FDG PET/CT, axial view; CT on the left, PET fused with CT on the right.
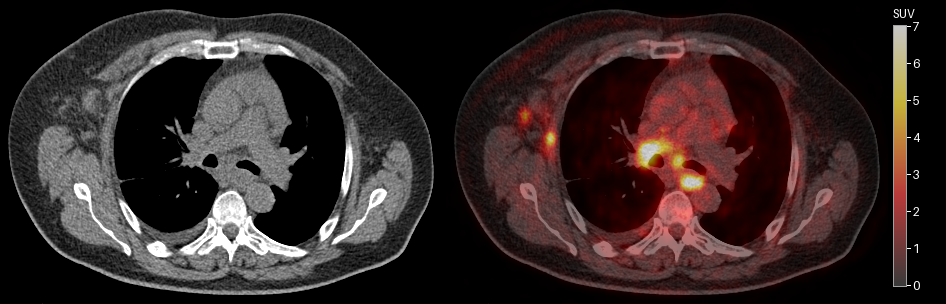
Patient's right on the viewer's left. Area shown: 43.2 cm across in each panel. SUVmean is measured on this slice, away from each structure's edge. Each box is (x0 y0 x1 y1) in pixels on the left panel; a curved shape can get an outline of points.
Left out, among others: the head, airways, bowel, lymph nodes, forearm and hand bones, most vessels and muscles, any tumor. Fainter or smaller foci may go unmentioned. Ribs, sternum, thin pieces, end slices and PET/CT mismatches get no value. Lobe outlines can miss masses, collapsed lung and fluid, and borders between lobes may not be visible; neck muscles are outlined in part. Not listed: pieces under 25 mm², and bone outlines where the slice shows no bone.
Chest.
The lower lobe of the left lung is at (255 186 328 243), mean SUV 0.5. Lower lobe of the right lung (122 167 216 230): mean SUV 0.6. The upper lobe of the left lung is at (265 57 345 213), mean SUV 0.6. The upper lobe of the right lung is at (115 58 220 177) and (163 167 181 176), mean SUV 0.5. The aorta is at (204 91 240 123) and (245 183 274 211), mean SUV 1.5. The pulmonary artery is at outline 255,104 264,106 266,134 286,169 286,176 280,182 273,182 267,176 246,143 196,153 213,138 231,129, mean SUV 1.3. The left paraspinal muscles are at (236 248 272 268), mean SUV 0.7. Right paraspinal muscles (190 248 226 270): mean SUV 0.9. The left scapula is at outline 376,189 385,191 383,199 367,212 364,219 351,233 333,242 336,237 348,232 365,214 370,195. Right scapula at outline 78,183 85,184 89,189 94,216 117,239 128,246 129,254 93,218 88,202 75,192 74,186. The sternum is at (204 42 237 58). Vertebrae (parts of two levels) at (213 191 245 224) and (199 228 227 254) and (236 228 265 253) and (220 243 238 259). The right ribs are at (121 56 161 99) and (121 201 140 233) and outline 209,219 214,227 212,235 192,252 180,251 205,232 and (148 243 172 256). Left ribs: (341 144 351 194) and (319 217 337 240) and outline 250,217 254,227 261,233 304,253 290,256 268,250 247,231 246,224.
An area of increased uptake lies in the chest, near the midline, next to the pulmonary artery and the aorta, covering (189 137 259 191); peak above the display maximum of SUV 7. There is a focus of increased uptake in the chest, right of the midline (SUV up to 6.6 here), at (98 130 109 151). A focus of increased uptake lies at the level of the chest, 15 cm right of the midline, at (74 110 83 122); SUV up to 4.4 here. There is a focus of increased uptake in the chest, near the midline, next to the pulmonary artery and the aorta (SUV up to 3.5 here), at (213 128 220 132).